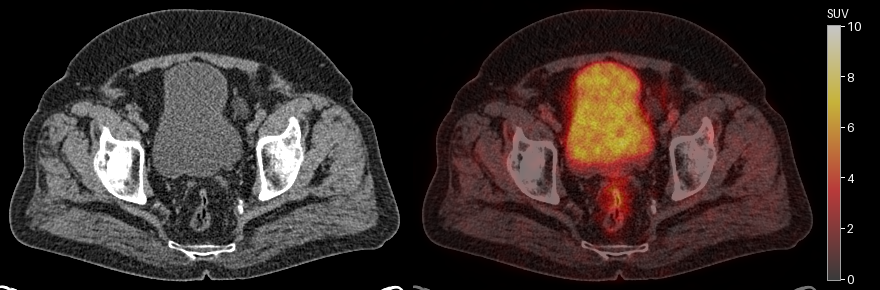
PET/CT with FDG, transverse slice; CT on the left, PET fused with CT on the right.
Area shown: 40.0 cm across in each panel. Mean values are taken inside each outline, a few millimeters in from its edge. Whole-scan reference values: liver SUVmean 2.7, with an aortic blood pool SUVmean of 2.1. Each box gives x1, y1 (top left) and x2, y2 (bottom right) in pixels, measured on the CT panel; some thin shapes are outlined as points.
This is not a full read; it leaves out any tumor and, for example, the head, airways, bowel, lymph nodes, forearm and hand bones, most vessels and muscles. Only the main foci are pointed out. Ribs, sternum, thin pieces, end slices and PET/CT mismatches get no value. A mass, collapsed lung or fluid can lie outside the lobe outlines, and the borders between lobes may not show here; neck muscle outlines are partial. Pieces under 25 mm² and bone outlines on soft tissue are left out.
The slice passes through the pelvis.
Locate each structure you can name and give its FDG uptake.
| Structure | Location | Uptake |
|---|---|---|
| urinary bladder | x1=153 y1=68 x2=240 y2=177 | peak SUV 7.6 in this picture |
| left external iliac or femoral artery | x1=256 y1=109 x2=265 y2=120 | - |
| right external iliac or femoral artery | x1=128 y1=112 x2=138 y2=120 | - |
| left external iliac or femoral vein | x1=246 y1=120 x2=259 y2=132 | - |
| right external iliac or femoral vein | x1=137 y1=120 x2=148 y2=131 | - |
| left gluteus maximus | x1=233 y1=193 x2=373 y2=263 | SUVmean 0.8 |
| right gluteus maximus | x1=32 y1=201 x2=172 y2=263 | SUVmean 0.7 |
| left gluteus medius | x1=313 y1=126 x2=364 y2=199 | SUVmean 1.1 |
| right gluteus medius | x1=40 y1=140 x2=78 y2=200 | SUVmean 0.9 |
| left gluteus minimus | outline 319,123 329,124 329,142 324,156 309,185 291,194 305,163 314,127 | SUVmean 1.0 |
| right gluteus minimus | x1=69 y1=141 x2=105 y2=192 | SUVmean 1.1 |
| left iliopsoas | x1=262 y1=98 x2=313 y2=132 | SUVmean 0.9 |
| right iliopsoas | x1=89 y1=107 x2=136 y2=140 | SUVmean 0.9 |
| left ilium and acetabulum | x1=256 y1=118 x2=304 y2=200 | SUVmean 0.8 |
| right ilium and acetabulum | x1=94 y1=127 x2=145 y2=203 | SUVmean 0.6 |
| sacrum | x1=168 y1=241 x2=235 y2=259 | - |
On PET there is increased uptake at x1=154 y1=63 x2=237 y2=163, in or next to the urinary bladder (peak SUV 7.6 in this picture).
There is also increased uptake at x1=193 y1=184 x2=210 y2=207 (peak SUV 5.6 in this picture).